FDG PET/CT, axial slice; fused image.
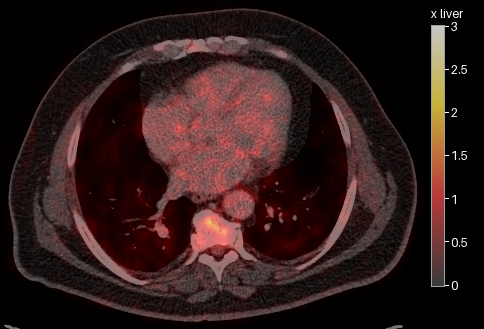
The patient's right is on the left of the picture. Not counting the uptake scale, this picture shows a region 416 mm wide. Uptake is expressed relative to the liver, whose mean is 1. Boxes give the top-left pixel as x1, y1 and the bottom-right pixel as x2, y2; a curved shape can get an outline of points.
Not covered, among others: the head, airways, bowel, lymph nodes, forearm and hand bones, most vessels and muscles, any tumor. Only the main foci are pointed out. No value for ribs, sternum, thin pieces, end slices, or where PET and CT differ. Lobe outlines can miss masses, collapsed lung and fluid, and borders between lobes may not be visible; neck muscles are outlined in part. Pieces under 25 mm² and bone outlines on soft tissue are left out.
Thoracic level.
| Structure | Location | Uptake |
|---|---|---|
| left lower lobe | x1=243 y1=159 x2=345 y2=260 | mean uptake 0.3 times the liver's |
| right lower lobe | x1=75 y1=156 x2=195 y2=272 | mean uptake 0.3 times the liver's |
| right middle lobe | x1=75 y1=71 x2=158 y2=175 | mean uptake 0.2 times the liver's |
| left upper lobe | outline 314,84 332,108 345,158 314,158 299,166 282,169 295,161 308,143 | mean uptake 0.1 times the liver's |
| myocardium | outline 257,70 278,73 287,82 293,102 284,149 276,160 262,166 252,166 249,162 268,149 276,137 282,115 282,88 273,78 266,76 249,84 230,117 222,121 206,120 237,82 | mean uptake 0.4 times the liver's |
| left atrium | x1=174 y1=142 x2=248 y2=192 | mean uptake 0.5 times the liver's |
| right atrium | x1=142 y1=98 x2=191 y2=161 | mean uptake 0.5 times the liver's |
| left ventricle | x1=206 y1=77 x2=282 y2=161 | mean uptake 0.5 times the liver's |
| right ventricle | x1=169 y1=62 x2=255 y2=121 | mean uptake 0.5 times the liver's |
| aorta | x1=223 y1=190 x2=255 y2=218 | mean uptake 0.6 times the liver's |
| left deep back muscles | x1=223 y1=262 x2=265 y2=287 | mean uptake 0.2 times the liver's |
| right deep back muscles | x1=172 y1=265 x2=215 y2=290 | mean uptake 0.2 times the liver's |
| sternum | x1=187 y1=40 x2=211 y2=52 | - |
| vertebrae (parts of two levels) | x1=195 y1=213 x2=233 y2=249 and x1=225 y1=251 x2=235 y2=257 and x1=199 y1=255 x2=236 y2=280 | mean uptake 1.1 times the liver's |
| right ribs | x1=68 y1=127 x2=79 y2=166 and outline 75,214 115,265 132,278 147,283 126,280 100,261 83,238 and x1=186 y1=236 x2=200 y2=263 | - |
| left ribs | x1=334 y1=105 x2=350 y2=144 and outline 354,181 352,206 338,237 316,260 299,269 297,267 312,261 325,247 and x1=234 y1=234 x2=254 y2=259 | - |